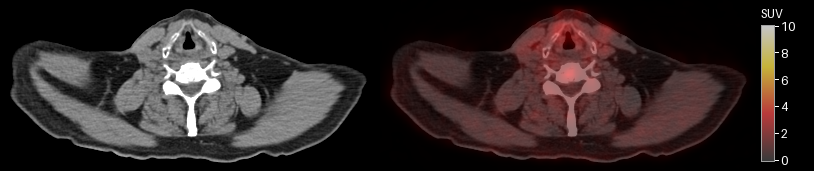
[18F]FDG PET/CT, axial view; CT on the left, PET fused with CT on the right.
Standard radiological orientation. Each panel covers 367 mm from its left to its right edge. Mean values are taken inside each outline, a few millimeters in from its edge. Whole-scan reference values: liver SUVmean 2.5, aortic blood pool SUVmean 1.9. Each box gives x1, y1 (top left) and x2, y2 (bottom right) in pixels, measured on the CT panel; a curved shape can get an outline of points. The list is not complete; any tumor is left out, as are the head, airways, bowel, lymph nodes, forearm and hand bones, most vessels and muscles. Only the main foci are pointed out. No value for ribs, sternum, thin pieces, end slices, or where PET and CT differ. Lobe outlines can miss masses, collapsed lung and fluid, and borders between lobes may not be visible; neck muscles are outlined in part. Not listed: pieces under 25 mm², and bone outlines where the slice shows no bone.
Lower neck.
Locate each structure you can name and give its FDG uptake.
[{"structure": "left paraspinal muscles (part)", "location": "x1=200 y1=96 x2=230 y2=130", "uptake": "mean SUV 0.9"}, {"structure": "right paraspinal muscles (part)", "location": "x1=149 y1=99 x2=182 y2=128", "uptake": "mean SUV 1.2"}, {"structure": "cervical vertebrae (parts of two levels)", "location": "x1=165 y1=60 x2=217 y2=82 and x1=203 y1=79 x2=217 y2=88 and outline 168,80 189,99 199,94 193,103 196,126 194,135 189,135 188,102 179,93 166,92 163,85 and x1=203 y1=83 x2=219 y2=92", "uptake": "mean SUV 2.4"}]